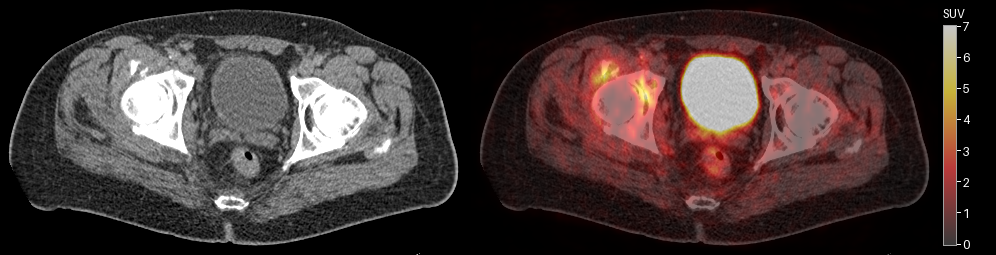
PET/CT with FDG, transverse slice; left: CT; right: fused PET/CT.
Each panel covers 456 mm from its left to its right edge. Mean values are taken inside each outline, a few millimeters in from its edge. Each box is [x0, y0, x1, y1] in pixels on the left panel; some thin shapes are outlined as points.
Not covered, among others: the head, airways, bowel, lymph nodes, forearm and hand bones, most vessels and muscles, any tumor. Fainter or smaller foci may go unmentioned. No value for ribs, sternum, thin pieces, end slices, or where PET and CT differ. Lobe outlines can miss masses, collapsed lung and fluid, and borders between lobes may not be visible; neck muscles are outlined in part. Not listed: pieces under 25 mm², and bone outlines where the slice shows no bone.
Pelvis.
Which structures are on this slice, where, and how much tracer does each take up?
On this slice:
- Bladder: [212, 55, 287, 131]; peak above the display maximum of SUV 7
- Left external iliac or femoral artery: [313, 54, 323, 64]
- Right external iliac or femoral artery: [168, 50, 180, 60]
- Left external iliac or femoral vein: [299, 59, 313, 75]
- Right external iliac or femoral vein: [178, 56, 193, 70]
- Left gluteus maximus: outline 404,150 412,156 411,165 393,180 313,202 281,217 266,218 257,213 258,207 294,176 367,163; mean SUV 0.7
- Right gluteus maximus: outline 67,133 178,174 200,191 202,206 187,206 125,178 72,162 61,150 62,138; mean SUV 0.8
- Right gluteus medius: [59, 68, 93, 133]; mean SUV 0.9
- Left gluteus minimus: [378, 94, 384, 110]
- Right gluteus minimus: [87, 90, 129, 134]; mean SUV 1.4
- Left iliopsoas muscle: [319, 56, 359, 83]; mean SUV 0.9
- Right iliopsoas muscle: [123, 42, 169, 70]; mean SUV 1.5
- Left pelvic bone around the acetabulum: [285, 76, 344, 167]; mean SUV 1.1
- Right pelvic bone around the acetabulum: [133, 68, 193, 154] and [130, 61, 138, 73]; mean SUV 1.8 outside the focus
- Coccyx or lowest sacrum: [216, 196, 246, 209]
- Left femur: [312, 89, 366, 140] and [372, 137, 391, 153]; mean SUV 0.7
- Right femur: [120, 78, 167, 124]; mean SUV 1.1
Focal uptake in the right pelvic bone, at [164, 79, 180, 103]: SUV up to 6.3 here.
There is increased uptake at [124, 68, 140, 82] (SUV up to 5.8 here).